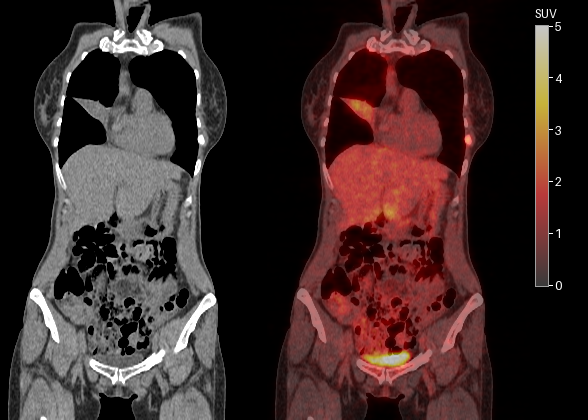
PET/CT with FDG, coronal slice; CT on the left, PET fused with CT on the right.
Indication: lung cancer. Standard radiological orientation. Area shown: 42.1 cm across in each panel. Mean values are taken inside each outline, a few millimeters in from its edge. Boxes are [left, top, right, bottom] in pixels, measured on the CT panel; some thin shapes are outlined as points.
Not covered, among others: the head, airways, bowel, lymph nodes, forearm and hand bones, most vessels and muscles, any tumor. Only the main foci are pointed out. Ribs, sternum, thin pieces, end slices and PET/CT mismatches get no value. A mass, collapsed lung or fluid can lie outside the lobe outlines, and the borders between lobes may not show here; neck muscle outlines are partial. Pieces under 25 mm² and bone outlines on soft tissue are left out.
The plane lies in the front part of the trunk.
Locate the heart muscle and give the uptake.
Outline 153,111 166,114 175,135 175,143 171,151 163,155 150,149 142,134 142,122 146,114; mean SUV 1.1, below the liver.
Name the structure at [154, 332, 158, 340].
Left external iliac artery.
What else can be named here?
Right external iliac or femoral vein: [76, 337, 86, 370]
Right clavicle: [113, 30, 123, 40]
Lower lobe of the left lung: [171, 126, 196, 173]; mean SUV 0.4, well below the liver
Right atrium: [108, 99, 119, 126]
Right pubis: [90, 360, 117, 383]; mean SUV 1.5
Right femur: [40, 416, 45, 419]
Right gluteus medius: [22, 319, 32, 351]; mean SUV 0.6
Left clavicle: [137, 30, 151, 44]; mean SUV 0.8
Aorta: [120, 75, 127, 93]
Liver: [62, 144, 178, 231]; mean SUV 1.8
Left external iliac or femoral vein: [151, 337, 157, 351]
Left ribs: [147, 39, 161, 51] and [178, 51, 184, 57] and [193, 71, 197, 80] and [196, 94, 199, 104] and [196, 120, 199, 126] and [197, 135, 203, 143] and [193, 159, 199, 175] and [187, 197, 190, 201]
Bladder: [98, 354, 142, 366]; peak above the display maximum of SUV 5
Left pubis: outline 159,351 163,351 163,355 157,363 145,370 132,374 123,383 118,380 122,367 135,366 143,362 151,354 156,354; mean SUV 1.5
Right ventricle: [115, 96, 154, 155]; mean SUV 1.1, below the liver
Left gluteus medius: [202, 317, 213, 351]; mean SUV 0.7
Upper lobe of the left lung: [129, 51, 195, 147]; mean SUV 0.4, well below the liver
Right femoral artery: [73, 364, 75, 372]
Left iliopsoas muscle: outline 195,304 197,306 194,314 180,330 171,347 176,365 187,369 183,380 173,383 167,370 165,349 160,346 160,328 187,313; mean SUV 0.7
Middle lobe of the right lung: [77, 99, 112, 106]
Right iliopsoas muscle: [52, 311, 77, 376]; mean SUV 0.7
Stomach with its contents: [118, 180, 177, 239]; mean SUV 1.4, below the liver
Right iliac bone: outline 33,289 37,289 44,298 51,320 55,324 58,342 52,338 51,330 45,323 45,317 40,306 30,297 30,292; mean SUV 0.9
Left ventricle: [150, 116, 171, 151]; mean SUV 1.2, below the liver
Left iliac bone: outline 209,292 213,294 213,305 207,306 200,313 194,322 192,331 188,334 185,346 178,350 176,345 184,326 191,320 200,302; mean SUV 1.0
Upper lobe of the right lung: [65, 51, 119, 102]; mean SUV 0.6, well below the liver
Right ribs: [99, 37, 113, 50] and [82, 52, 86, 59] and [67, 73, 70, 81] and [61, 96, 64, 106] and [57, 118, 60, 126] and [54, 139, 58, 145] and [57, 165, 65, 188]
Left gluteus minimus: [192, 315, 206, 357]; mean SUV 0.6
Right external iliac or femoral artery: [78, 330, 83, 342]
Lower lobe of the right lung: [59, 101, 105, 166]; mean SUV 0.3, well below the liver
Pulmonary artery: [135, 88, 150, 98]; mean SUV 1.1, below the liver
Right gluteus minimus: [34, 306, 44, 348]; mean SUV 0.6
Sternum: [114, 37, 146, 53]
Focal uptake at the edge of the middle lobe of the right lung, at [85, 101, 93, 110]: SUV up to 3.0 here. There is a focus of increased uptake in the chest, right of the midline (SUV up to 2.6 here), at [96, 107, 99, 110].